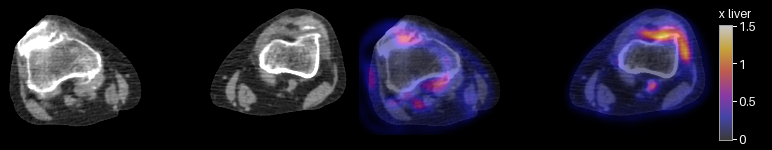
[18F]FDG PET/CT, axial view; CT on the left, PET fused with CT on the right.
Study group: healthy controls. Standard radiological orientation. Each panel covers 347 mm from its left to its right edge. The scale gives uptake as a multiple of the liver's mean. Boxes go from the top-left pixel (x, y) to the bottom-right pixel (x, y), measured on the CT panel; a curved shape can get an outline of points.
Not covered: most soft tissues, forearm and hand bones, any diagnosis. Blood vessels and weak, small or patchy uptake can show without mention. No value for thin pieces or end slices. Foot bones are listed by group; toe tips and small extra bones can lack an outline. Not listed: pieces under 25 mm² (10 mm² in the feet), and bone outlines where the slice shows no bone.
At or near the knees.
Left femur (259, 33) to (319, 78): mean uptake 0.1 times the liver's. Right femur (20, 33) to (100, 94): mean uptake 0.1 times the liver's. Left patella at (303, 25) to (313, 28). Right patella (18, 22) to (56, 51): mean uptake 0.5 times the liver's.
Focal uptake in the left knee region, next to the left femur, at (284, 29) to (329, 59): peak uptake 1.3 times the liver's mean. Blood vessels and other physiologic uptake can look like this, as can disease.